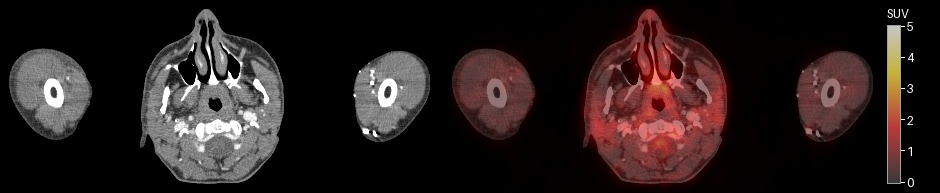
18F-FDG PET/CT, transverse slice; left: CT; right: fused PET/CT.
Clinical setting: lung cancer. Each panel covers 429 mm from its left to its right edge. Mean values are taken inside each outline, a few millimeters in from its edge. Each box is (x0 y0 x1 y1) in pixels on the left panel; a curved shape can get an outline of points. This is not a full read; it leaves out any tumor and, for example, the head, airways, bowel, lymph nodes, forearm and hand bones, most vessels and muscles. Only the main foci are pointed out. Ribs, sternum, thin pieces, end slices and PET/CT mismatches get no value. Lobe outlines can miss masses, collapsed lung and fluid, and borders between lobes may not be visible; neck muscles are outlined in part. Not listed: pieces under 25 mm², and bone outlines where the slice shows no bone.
Level of the upper cervical spine.
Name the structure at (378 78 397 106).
Left humerus, mean SUV 0.5.
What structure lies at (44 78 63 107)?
Right humerus, mean SUV 0.4.
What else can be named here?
Cervical vertebrae (parts of two levels): (230 120 241 135) and (208 120 227 132) and (250 122 258 127) and (196 123 204 138) and (179 128 189 135)